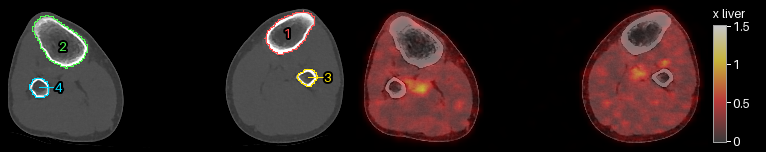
PET/CT with FDG, transverse slice (bone window); left: CT; right: fused PET/CT.
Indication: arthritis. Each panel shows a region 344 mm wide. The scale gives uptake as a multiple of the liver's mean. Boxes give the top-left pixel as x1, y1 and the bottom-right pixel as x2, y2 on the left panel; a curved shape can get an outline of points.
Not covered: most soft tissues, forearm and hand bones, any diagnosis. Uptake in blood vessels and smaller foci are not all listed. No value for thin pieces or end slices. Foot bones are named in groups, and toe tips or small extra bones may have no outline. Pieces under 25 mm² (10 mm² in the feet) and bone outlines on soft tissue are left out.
Lower legs.
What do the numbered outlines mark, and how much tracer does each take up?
1: left tibia, mean uptake 0.1 times the liver's
2: right tibia, mean uptake 0.1 times the liver's
3: left fibula, mean uptake 0.1 times the liver's
4: right fibula, mean uptake 0.2 times the liver's